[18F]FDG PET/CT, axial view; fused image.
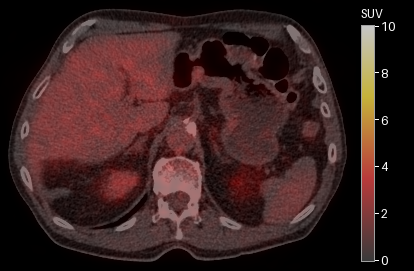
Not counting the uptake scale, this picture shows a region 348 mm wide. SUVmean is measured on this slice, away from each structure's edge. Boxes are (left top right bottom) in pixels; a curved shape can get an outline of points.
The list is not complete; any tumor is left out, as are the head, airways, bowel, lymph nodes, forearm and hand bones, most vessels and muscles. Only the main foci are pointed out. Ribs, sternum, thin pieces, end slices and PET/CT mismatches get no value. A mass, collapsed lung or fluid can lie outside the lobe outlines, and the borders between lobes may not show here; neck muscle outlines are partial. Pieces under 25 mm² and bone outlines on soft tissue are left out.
Abdominal level.
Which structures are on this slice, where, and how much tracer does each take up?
On this slice:
Left adrenal: (212 140 223 160)
Right adrenal: (124 135 146 154)
Right kidney: (103 170 137 197); mean SUV 2.4, above the liver
Liver: (27 32 179 182); mean SUV 1.8
Spleen: (263 157 316 222); mean SUV 1.2, below the liver
Stomach with its contents: (172 38 288 163); mean SUV 0.8, below the liver
Aorta: (166 121 194 151); mean SUV 1.5, below the liver
IVC: (140 121 155 131)
Portal or splenic vein: (123 95 132 105)
Left paraspinal muscles: (186 215 252 246); mean SUV 0.6
Right paraspinal muscles: (101 218 169 246); mean SUV 0.6
Vertebrae (parts of two levels): (153 157 200 222) and (163 209 191 224) and (176 230 182 237); mean SUV 1.6
Right ribs: (33 75 49 97) and (21 121 28 137) and (21 166 31 188) and (53 217 72 228) and (115 218 134 230)
Left ribs: (313 79 325 93) and (321 103 329 116) and (329 143 336 162) and (292 204 314 222) and (221 218 240 228)